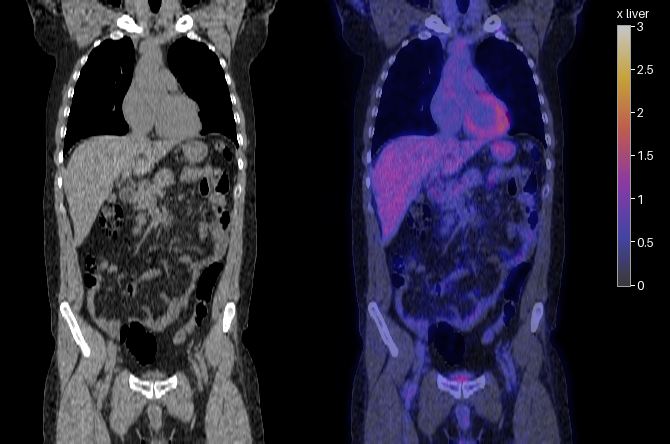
FDG PET/CT, coronal slice; left: CT; right: fused PET/CT.
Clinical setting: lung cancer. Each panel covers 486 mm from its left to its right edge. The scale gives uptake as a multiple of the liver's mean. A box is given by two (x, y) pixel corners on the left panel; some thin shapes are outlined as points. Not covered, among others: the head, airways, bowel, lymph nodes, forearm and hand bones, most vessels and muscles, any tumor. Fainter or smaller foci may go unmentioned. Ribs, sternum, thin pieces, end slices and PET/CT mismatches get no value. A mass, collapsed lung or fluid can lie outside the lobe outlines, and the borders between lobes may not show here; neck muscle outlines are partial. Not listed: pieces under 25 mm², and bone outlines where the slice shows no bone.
The plane lies in the middle of the trunk.
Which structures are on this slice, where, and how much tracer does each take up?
| Structure | Location | Uptake |
|---|---|---|
| urinary bladder | (143, 372)-(164, 380) | peak uptake 1.2 times the liver's mean |
| gallbladder | (107, 194)-(115, 202) | - |
| liver | (64, 134)-(173, 246) | mean uptake on this slice 1.0 times the whole liver's mean |
| left lower lobe | (222, 131)-(237, 146) and (201, 131)-(206, 133) | - |
| right lower lobe | outline (97, 128) (113, 128) (114, 131) (125, 131) (125, 133) (88, 133) (87, 137) (80, 137) (79, 140) (75, 140) (72, 146) (64, 152) (64, 138) (70, 131) (96, 131) | - |
| right middle lobe | (67, 88)-(127, 133) | mean uptake 0.2 times the liver's |
| left upper lobe | (168, 38)-(234, 133) | mean uptake 0.2 times the liver's |
| right upper lobe | (73, 38)-(134, 99) | mean uptake 0.2 times the liver's |
| pancreas | (133, 169)-(173, 208) and (136, 213)-(144, 224) | mean uptake 0.7 times the liver's |
| stomach | (183, 141)-(207, 165) | - |
| left thyroid lobe | (155, 3)-(169, 24) | - |
| right thyroid lobe | (138, 0)-(154, 21) | - |
| myocardium | outline (169, 94) (184, 94) (185, 97) (191, 97) (197, 103) (202, 124) (195, 137) (185, 137) (184, 140) (169, 140) (168, 137) (161, 137) (161, 134) (156, 130) (155, 113) (164, 131) (185, 134) (186, 131) (193, 131) (196, 127) (196, 119) (190, 103) (183, 102) (182, 99) (177, 99) (174, 102) (173, 99) (169, 99) | - |
| right atrium | (122, 84)-(153, 130) | mean uptake 0.7 times the liver's |
| left ventricle | (155, 97)-(195, 133) | mean uptake 0.8 times the liver's |
| aorta | (136, 47)-(164, 102) | mean uptake 0.7 times the liver's |
| left external iliac or femoral artery | (196, 353)-(207, 380) | - |
| right external iliac artery | (108, 341)-(113, 352) | - |
| left external iliac or femoral vein | (193, 363)-(200, 380) | - |
| right external iliac or femoral vein | (103, 347)-(115, 390) | - |
| inferior vena cava | (131, 131)-(146, 140) | - |
| portal and splenic vein | (122, 163)-(133, 177) | - |
| pulmonary artery | (158, 69)-(176, 90) | mean uptake 0.7 times the liver's |
| right gluteus minimus | (64, 325)-(74, 352) | - |
| left iliopsoas | (204, 316)-(224, 368) | mean uptake 0.2 times the liver's |
| right iliopsoas | (81, 322)-(107, 384) | mean uptake 0.3 times the liver's |
| left pubic bone | (155, 375)-(176, 396) | mean uptake 0.6 times the liver's |
| left ilium | (223, 303)-(234, 330) | mean uptake 0.5 times the liver's |
| right ilium | outline (62, 303) (67, 303) (69, 306) (81, 337) (88, 347) (88, 355) (84, 355) (80, 344) (76, 343) (70, 325) (62, 315) (60, 309) | mean uptake 0.5 times the liver's |
| right pubic bone | (130, 375)-(152, 396) | mean uptake 0.7 times the liver's |
| left clavicle | (177, 16)-(192, 30) | mean uptake 0.3 times the liver's |
| right clavicle | (118, 16)-(141, 33) | mean uptake 0.5 times the liver's |
| right ribs | (111, 34)-(122, 40) and (94, 41)-(99, 46) and (81, 56)-(86, 65) and (74, 72)-(79, 80) and (68, 91)-(73, 96) and (64, 109)-(69, 115) and (61, 128)-(66, 137) and (59, 150)-(62, 162) and (58, 178)-(61, 187) | - |
| left ribs | (188, 34)-(199, 40) and (209, 44)-(214, 49) and (220, 59)-(224, 68) and (225, 75)-(230, 83) and (231, 94)-(235, 102) and (234, 113)-(239, 121) and (237, 134)-(241, 143) and (238, 159)-(242, 168) and (234, 188)-(240, 196) | - |